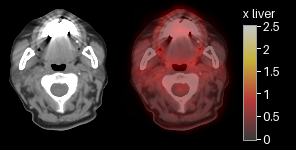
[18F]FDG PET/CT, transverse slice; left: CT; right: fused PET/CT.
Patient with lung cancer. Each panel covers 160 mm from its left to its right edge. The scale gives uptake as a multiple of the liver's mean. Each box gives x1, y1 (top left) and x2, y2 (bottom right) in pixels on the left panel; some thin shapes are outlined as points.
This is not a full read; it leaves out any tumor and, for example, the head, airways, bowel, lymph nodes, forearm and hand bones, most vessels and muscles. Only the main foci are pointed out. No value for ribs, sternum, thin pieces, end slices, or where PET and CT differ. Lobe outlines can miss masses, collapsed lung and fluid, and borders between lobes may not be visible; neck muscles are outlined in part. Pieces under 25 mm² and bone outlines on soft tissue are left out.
Level of the upper cervical spine.
Cervical vertebrae (parts of two levels): x1=45 y1=73 x2=76 y2=112 and x1=41 y1=76 x2=45 y2=86.